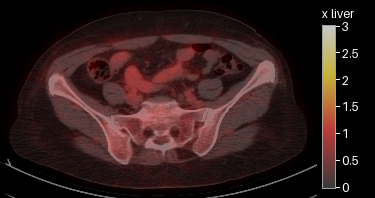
PET/CT with FDG, axial view; fused image.
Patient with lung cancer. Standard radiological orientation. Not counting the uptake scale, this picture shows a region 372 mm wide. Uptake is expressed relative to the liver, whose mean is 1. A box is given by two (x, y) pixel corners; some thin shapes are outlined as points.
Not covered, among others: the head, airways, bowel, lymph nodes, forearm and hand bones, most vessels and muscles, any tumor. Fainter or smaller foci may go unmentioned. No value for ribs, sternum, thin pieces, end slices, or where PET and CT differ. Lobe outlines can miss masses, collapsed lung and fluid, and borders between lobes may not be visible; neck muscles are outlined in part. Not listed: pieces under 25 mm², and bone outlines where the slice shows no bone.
Pelvis.
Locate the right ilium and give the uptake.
Outline (53, 74) (62, 76) (68, 87) (85, 104) (109, 117) (115, 127) (126, 135) (131, 152) (127, 163) (117, 161) (110, 154) (105, 133) (87, 111) (68, 98) (51, 94) (48, 81); mean uptake 0.6 times the liver's.
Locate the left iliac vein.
At (184, 92)-(196, 103).
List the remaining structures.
Right deep back muscles: (134, 148)-(159, 164); mean uptake 0.3 times the liver's
Left deep back muscles: (167, 151)-(186, 161)
Left iliac artery: (189, 87)-(198, 94)
Right iliac vein: (126, 93)-(138, 104)
Right psoas: (103, 83)-(125, 103); mean uptake 0.3 times the liver's
Left gluteus medius: (220, 84)-(272, 134); mean uptake 0.2 times the liver's
Right gluteus maximus: (74, 137)-(108, 159); mean uptake 0.3 times the liver's
Right gluteus medius: (51, 97)-(105, 143); mean uptake 0.3 times the liver's
Left gluteus maximus: (214, 126)-(255, 155); mean uptake 0.2 times the liver's
Left iliopsoas: (197, 75)-(251, 106); mean uptake 0.2 times the liver's
Right iliac artery: (126, 86)-(134, 93)
Right iliacus: outline (77, 93) (110, 107) (112, 112) (106, 114) (98, 111) (87, 104)
Left ilium: outline (264, 61) (272, 64) (274, 80) (259, 84) (243, 94) (223, 115) (211, 148) (203, 155) (198, 155) (193, 147) (198, 139) (198, 130) (206, 120) (208, 109) (217, 109) (229, 102) (250, 81); mean uptake 0.5 times the liver's
Sacrum: (111, 101)-(207, 154); mean uptake 0.6 times the liver's